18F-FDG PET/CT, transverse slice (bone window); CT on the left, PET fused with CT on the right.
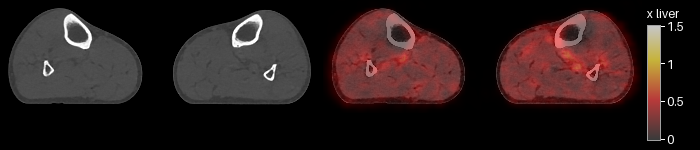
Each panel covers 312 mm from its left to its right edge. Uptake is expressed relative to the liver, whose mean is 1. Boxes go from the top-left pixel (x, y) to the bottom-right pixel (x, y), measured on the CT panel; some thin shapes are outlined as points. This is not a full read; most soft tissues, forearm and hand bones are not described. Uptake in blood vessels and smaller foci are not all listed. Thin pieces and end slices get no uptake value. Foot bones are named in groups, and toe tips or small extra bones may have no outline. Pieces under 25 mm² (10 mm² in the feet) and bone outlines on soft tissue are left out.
Lower legs.
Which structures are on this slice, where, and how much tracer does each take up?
Left fibula at (264, 64) to (276, 79). Right fibula at (42, 60) to (54, 75). The left tibia is at (231, 13) to (263, 47), mean uptake 0.2 times the liver's. Right tibia (62, 13) to (92, 49): mean uptake 0.1 times the liver's.